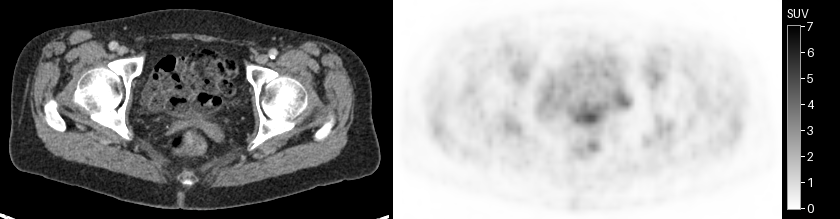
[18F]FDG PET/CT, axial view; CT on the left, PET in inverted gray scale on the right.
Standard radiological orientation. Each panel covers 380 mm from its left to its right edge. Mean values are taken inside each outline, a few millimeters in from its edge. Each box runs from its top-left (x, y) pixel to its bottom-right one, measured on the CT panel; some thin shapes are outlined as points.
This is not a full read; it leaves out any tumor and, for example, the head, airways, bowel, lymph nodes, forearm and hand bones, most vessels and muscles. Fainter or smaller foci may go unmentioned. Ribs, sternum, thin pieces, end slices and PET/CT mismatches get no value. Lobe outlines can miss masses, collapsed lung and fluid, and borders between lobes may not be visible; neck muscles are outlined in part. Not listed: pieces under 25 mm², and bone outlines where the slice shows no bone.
Pelvic level.
On this slice:
Left external iliac or femoral artery: (269, 48) to (277, 58)
Right external iliac or femoral artery: (108, 42) to (117, 50)
Left external iliac or femoral vein: (256, 54) to (268, 64)
Right external iliac or femoral vein: (118, 46) to (128, 55)
Left gluteus maximus: (212, 137) to (341, 185); SUVmean about 0.7
Right gluteus maximus: (41, 128) to (161, 181); SUVmean about 0.7
Right gluteus medius: (35, 82) to (46, 110)
Left iliopsoas: (278, 51) to (309, 72); SUVmean about 0.8
Right iliopsoas: (78, 42) to (106, 61); SUVmean about 0.7
Left acetabulum, superior pubic ramus and ischium: outline (247, 65) (261, 66) (277, 73) (271, 84) (261, 86) (260, 98) (273, 116) (292, 123) (285, 132) (276, 133) (252, 148) (250, 143) (258, 135) (259, 113) (255, 88) (245, 73); SUVmean about 1.6
Right acetabulum, superior pubic ramus and ischium: outline (142, 56) (141, 72) (132, 79) (124, 106) (124, 125) (129, 133) (129, 138) (124, 138) (95, 121) (92, 114) (109, 108) (119, 93) (118, 79) (108, 70) (108, 63); SUVmean about 1.5
Coccyx or lowest sacrum: (182, 173) to (192, 184)
Left femur: (262, 76) to (307, 122) and (317, 124) to (329, 138); SUVmean about 0.6
Right femur: (74, 67) to (121, 113) and (45, 101) to (64, 130); SUVmean about 0.7
There is also increased uptake at (191, 114) to (202, 121) (peak SUV 4.8 in this picture).